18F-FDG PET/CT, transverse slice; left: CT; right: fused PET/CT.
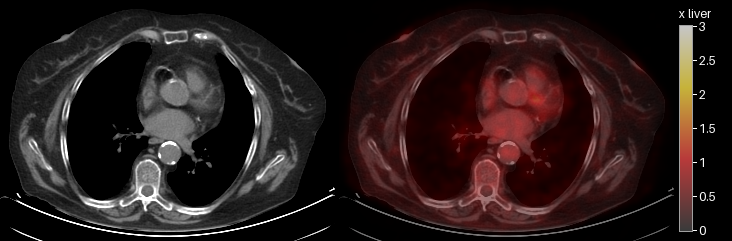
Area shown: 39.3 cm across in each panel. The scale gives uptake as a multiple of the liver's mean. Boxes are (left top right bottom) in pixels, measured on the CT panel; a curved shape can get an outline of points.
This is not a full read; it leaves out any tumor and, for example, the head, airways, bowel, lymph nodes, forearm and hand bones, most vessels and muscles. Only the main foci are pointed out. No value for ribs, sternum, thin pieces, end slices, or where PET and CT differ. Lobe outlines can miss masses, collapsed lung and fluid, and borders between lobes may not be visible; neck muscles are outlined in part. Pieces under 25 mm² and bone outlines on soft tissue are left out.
Chest.
On this slice:
- Left lower lobe: (168 135 250 206); mean uptake 0.3 times the liver's
- Right lower lobe: (68 105 146 199); mean uptake 0.3 times the liver's
- Right middle lobe: (72 45 150 122); mean uptake 0.2 times the liver's
- Left upper lobe: (201 57 254 140); mean uptake 0.2 times the liver's
- Right upper lobe: (113 43 146 56)
- Myocardium: (191 90 214 112)
- Left atrium: (146 108 191 137); mean uptake 0.8 times the liver's
- Right atrium: (139 75 155 104); mean uptake 0.7 times the liver's
- Right ventricle: (179 67 206 93); mean uptake 0.6 times the liver's
- Aorta: (160 82 185 104) and (159 141 180 163); mean uptake 0.8 times the liver's
- Left deep back muscles: (149 204 177 219)
- Right deep back muscles: (114 203 140 215)
- Left scapula: (257 155 283 179)
- Right scapula: (29 140 50 169)
- Sternum: (164 31 187 43)
- Vertebrae (parts of two levels): outline 145,160 157,165 158,194 169,203 170,209 150,199 136,199 127,205 120,204 136,190 135,170 and (142 200 150 209); mean uptake 0.6 times the liver's
- Right ribs: (95 48 115 64) and (72 76 81 92) and (62 102 68 120) and (61 137 68 167) and (84 199 114 207)
- Left ribs: (244 77 255 95) and (255 108 259 126) and (244 140 255 170) and (177 207 210 214)